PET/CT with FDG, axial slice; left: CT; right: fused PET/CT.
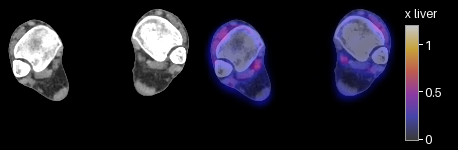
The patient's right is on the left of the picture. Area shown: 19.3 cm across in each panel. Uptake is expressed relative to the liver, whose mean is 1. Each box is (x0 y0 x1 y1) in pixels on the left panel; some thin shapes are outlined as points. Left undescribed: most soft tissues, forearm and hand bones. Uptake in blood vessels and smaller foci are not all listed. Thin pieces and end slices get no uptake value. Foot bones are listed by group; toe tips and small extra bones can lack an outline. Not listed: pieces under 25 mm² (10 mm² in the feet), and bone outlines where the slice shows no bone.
Ankle or foot level.
[{"structure": "left fibula", "location": "(169 46 185 63)", "uptake": "mean uptake 0.1 times the liver's"}, {"structure": "right fibula", "location": "(13 59 30 76)", "uptake": "mean uptake 0.2 times the liver's"}, {"structure": "left tibia", "location": "(133 16 181 60)", "uptake": "mean uptake 0.1 times the liver's"}, {"structure": "right tibia", "location": "(14 26 60 71)", "uptake": "mean uptake 0.1 times the liver's"}]